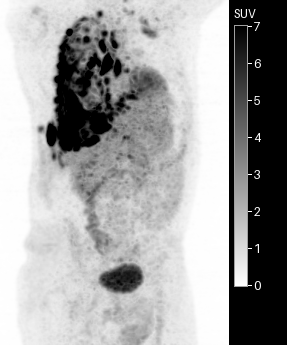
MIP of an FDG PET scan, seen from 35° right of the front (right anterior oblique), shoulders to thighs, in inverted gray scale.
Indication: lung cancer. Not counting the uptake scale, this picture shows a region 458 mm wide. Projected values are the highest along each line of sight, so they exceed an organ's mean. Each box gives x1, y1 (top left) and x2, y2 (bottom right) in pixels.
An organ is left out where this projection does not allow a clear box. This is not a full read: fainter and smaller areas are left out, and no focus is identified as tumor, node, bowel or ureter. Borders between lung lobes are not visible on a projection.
[{"structure": "heart", "location": "x1=94 y1=59 x2=172 y2=106", "uptake": "peak above the display maximum of SUV 7"}, {"structure": "left kidney", "location": "x1=122 y1=133 x2=155 y2=197", "uptake": "SUV up to 4.0 here"}, {"structure": "right kidney", "location": "x1=67 y1=148 x2=103 y2=204", "uptake": "SUV up to 5.1 here"}, {"structure": "bladder", "location": "x1=97 y1=262 x2=145 y2=296", "uptake": "peak above the display maximum of SUV 7"}]
Increased uptake at the levels from the chest down to the abdomen covers x1=45 y1=16 x2=131 y2=155 (peak above the display maximum of SUV 7). Focal uptake in the left lung field, in or next to the upper lobe of the left lung, at x1=141 y1=26 x2=156 y2=38: SUV up to 5.1 here.
Further areas of uptake project over the abdomen or pelvis at x1=85 y1=182 x2=101 y2=203, x1=57 y1=152 x2=64 y2=167, x1=51 y1=151 x2=56 y2=161 and x1=128 y1=86 x2=135 y2=93; brightest of these: peak above the display maximum of SUV 7.